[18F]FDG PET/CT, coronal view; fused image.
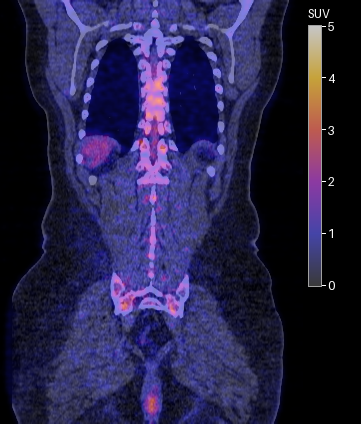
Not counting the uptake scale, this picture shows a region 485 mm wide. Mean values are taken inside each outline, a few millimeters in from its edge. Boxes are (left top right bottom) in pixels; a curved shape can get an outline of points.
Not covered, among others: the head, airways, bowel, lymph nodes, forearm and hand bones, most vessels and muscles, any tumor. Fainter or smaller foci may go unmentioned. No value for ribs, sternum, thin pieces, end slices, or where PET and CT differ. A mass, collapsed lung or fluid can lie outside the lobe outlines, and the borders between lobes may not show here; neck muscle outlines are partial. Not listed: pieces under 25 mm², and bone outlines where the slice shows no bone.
The plane lies in the back part of the trunk.
On this slice:
- Liver: (83 137 112 166); mean SUV 1.9
- Lower lobe of the left lung: (169 45 217 149); mean SUV 0.6
- Lower lobe of the right lung: (86 53 137 151); mean SUV 0.6
- Upper lobe of the left lung: (184 39 201 52)
- Upper lobe of the right lung: (101 39 128 61)
- Left paraspinal muscles: (154 167 203 290) and (159 0 177 33); mean SUV 0.8
- Right paraspinal muscles: (102 173 149 290) and (131 0 151 31); mean SUV 0.8
- Left gluteus maximus: (173 291 250 408); mean SUV 0.6
- Right gluteus maximus: (51 281 130 417); mean SUV 0.6
- Left iliac bone: (176 274 187 309); mean SUV 1.4
- Right iliac bone: (110 272 123 312); mean SUV 1.8
- Sacrum: (138 295 182 316) and outline 151,280 151,286 156,291 159,291 161,295 155,295 149,290 145,294 134,295 131,300 132,309 125,314 119,312 119,296 123,296 130,291 134,293 142,291 149,286; mean SUV 2.0
- Left scapula: outline 239,0 253,1 247,9 242,22 238,24 231,36 233,68 232,82 229,82 231,67 229,39 225,33 213,26 229,28 237,20 240,12 241,4; mean SUV 1.1
- Right scapula: outline 60,0 70,0 70,5 75,11 79,22 85,24 86,26 95,26 96,24 108,21 108,23 102,23 95,29 87,31 79,41 75,56 75,68 73,75 74,91 72,95 70,93 71,75 74,53 80,32 79,28 71,20 64,2; mean SUV 0.9
- Vertebrae (parts of 17 levels): (152 2 156 7) and (152 11 156 16) and (151 19 158 27) and (134 23 139 29) and (169 24 175 31) and (145 28 161 37) and (135 36 151 46) and (155 36 172 48) and (141 47 148 55) and (157 47 163 55) and (157 62 161 76) and (144 64 150 76) and (143 79 162 91) and (143 94 165 106) and (146 109 163 121) and (144 122 149 134) and (159 124 163 134) and (140 139 149 155) and (157 139 167 157) and (136 156 162 181) and (162 158 170 170) and (164 176 167 183) and (138 178 141 183) and (150 186 154 202) and (151 208 153 224) and (150 227 154 243) and (149 246 153 258); mean SUV 2.1
- Right ribs: (112 24 126 29) and (124 34 134 42) and (96 39 106 50) and (134 49 140 55) and (138 58 143 70) and (91 60 97 68) and (140 73 144 82) and (87 79 92 85) and (141 88 143 97) and (84 94 90 102) and (82 111 87 119) and (138 120 143 128) and (79 129 84 138) and (132 141 138 149) and (77 154 81 162) and (89 174 95 183)
- Left ribs: (173 36 183 44) and (199 38 210 46) and (166 49 173 55) and (207 53 214 61) and (162 58 169 68) and (213 69 219 78) and (162 71 165 82) and (215 84 221 93) and (163 86 166 95) and (218 101 222 110) and (165 103 167 112) and (164 120 169 132) and (218 122 222 132) and (168 141 177 149) and (218 144 222 153) and (207 165 214 175)